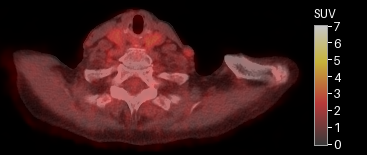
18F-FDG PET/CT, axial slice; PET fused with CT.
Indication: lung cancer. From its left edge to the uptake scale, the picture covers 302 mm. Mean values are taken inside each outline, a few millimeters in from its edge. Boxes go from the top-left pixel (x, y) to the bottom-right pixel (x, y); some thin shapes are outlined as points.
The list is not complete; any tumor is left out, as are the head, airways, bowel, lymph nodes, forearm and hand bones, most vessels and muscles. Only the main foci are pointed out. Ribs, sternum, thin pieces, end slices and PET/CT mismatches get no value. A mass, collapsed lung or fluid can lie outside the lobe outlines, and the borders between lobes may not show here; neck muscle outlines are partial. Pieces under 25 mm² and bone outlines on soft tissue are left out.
Lower neck and top of the chest.
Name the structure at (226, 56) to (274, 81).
Left clavicle, mean SUV 0.7.
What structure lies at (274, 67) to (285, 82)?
Left scapula.
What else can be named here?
Left ribs: (161, 73) to (186, 83) and (167, 97) to (177, 103)
Right ribs: (85, 67) to (114, 81) and (89, 97) to (101, 103)
Left paraspinal muscles: (139, 102) to (160, 123); mean SUV 1.6
Right paraspinal muscles: (105, 99) to (126, 122); mean SUV 1.4
Vertebrae (parts of three levels): (119, 48) to (151, 67) and outline (120, 67) (133, 71) (148, 69) (153, 78) (162, 82) (155, 93) (138, 106) (133, 116) (127, 102) (113, 92) (109, 80) and (98, 96) to (110, 105) and (155, 97) to (168, 108); mean SUV 1.7